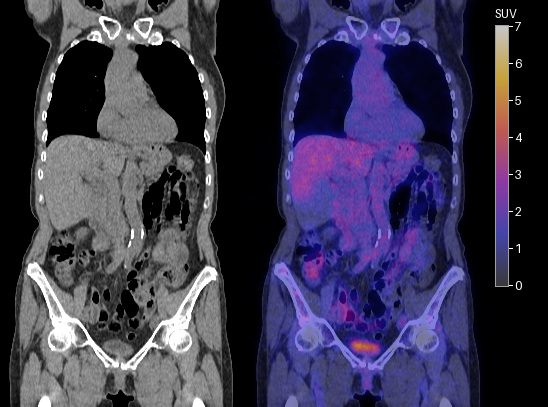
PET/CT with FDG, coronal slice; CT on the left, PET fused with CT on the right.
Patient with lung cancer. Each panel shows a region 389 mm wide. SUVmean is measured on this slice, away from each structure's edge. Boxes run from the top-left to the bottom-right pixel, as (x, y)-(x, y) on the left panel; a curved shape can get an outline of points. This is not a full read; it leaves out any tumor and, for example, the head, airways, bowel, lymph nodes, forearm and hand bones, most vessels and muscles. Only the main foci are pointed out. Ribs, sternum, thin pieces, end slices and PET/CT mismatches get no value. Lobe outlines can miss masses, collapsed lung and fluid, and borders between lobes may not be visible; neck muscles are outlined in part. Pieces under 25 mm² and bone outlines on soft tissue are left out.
The plane lies in the middle of the trunk.
On this slice:
- Urinary bladder: (103, 339)-(132, 355); peak SUV 5.2 in this picture
- Right kidney: (76, 227)-(85, 237)
- Liver: (43, 135)-(128, 230); SUVmean about 2.2
- Left lower lobe: (176, 113)-(204, 151); SUVmean about 0.3, well below the liver
- Right lower lobe: (46, 120)-(97, 145); SUVmean about 0.8, well below the liver
- Right middle lobe: (46, 86)-(103, 130); SUVmean about 0.4, well below the liver
- Left upper lobe: (136, 43)-(204, 125); SUVmean about 0.4, well below the liver
- Right upper lobe: (54, 41)-(111, 91); SUVmean about 0.5, well below the liver
- Pancreas: (142, 163)-(159, 175) and (102, 180)-(114, 200); SUVmean about 2.0, similar to the liver
- Stomach: (139, 146)-(171, 168); SUVmean about 2.1, similar to the liver
- Myocardium: outline (144, 103) (157, 105) (173, 116) (178, 128) (175, 138) (169, 142) (150, 142) (137, 134) (133, 118) (138, 118) (146, 134) (154, 139) (166, 139) (173, 132) (172, 120) (164, 113) (157, 110) (142, 113) (140, 107); SUVmean about 1.5, below the liver
- Right atrium: (96, 99)-(124, 138); SUVmean about 1.6, below the liver
- Left ventricle: (134, 109)-(172, 138); SUVmean about 1.5, below the liver
- Right ventricle: (118, 118)-(143, 143); SUVmean about 1.6, below the liver
- Aorta: (106, 51)-(136, 113) and (123, 163)-(142, 252); SUVmean about 1.9, similar to the liver
- Left common iliac artery: (125, 253)-(134, 269)
- Left external iliac artery: (153, 313)-(158, 320)
- Right iliac artery: outline (123, 251) (127, 251) (127, 256) (117, 264) (113, 271) (107, 273) (107, 264) (111, 263); SUVmean about 1.9, similar to the liver
- Right external iliac artery: (84, 306)-(88, 310)
- Left external iliac or femoral vein: (150, 319)-(157, 327)
- Right external iliac vein: (81, 311)-(88, 322)
- Inferior vena cava: (109, 195)-(124, 228) and (113, 234)-(124, 248); SUVmean about 2.0, similar to the liver
- Portal and splenic vein: (84, 167)-(105, 177)
- Main pulmonary artery: (128, 71)-(146, 104); SUVmean about 1.9, similar to the liver
- Left gluteus medius: (205, 285)-(218, 333); SUVmean about 0.8
- Right gluteus medius: (20, 289)-(34, 337); SUVmean about 0.8
- Left gluteus minimus: (194, 289)-(207, 338); SUVmean about 0.8
- Right gluteus minimus: (31, 281)-(45, 340); SUVmean about 0.9
- Left iliopsoas: (156, 281)-(193, 318) and (180, 349)-(197, 376); SUVmean about 0.9
- Right iliopsoas: (47, 278)-(84, 318) and (48, 354)-(61, 372); SUVmean about 1.0
- Left hip bone: outline (205, 266) (211, 266) (216, 275) (215, 278) (206, 282) (199, 289) (186, 327) (174, 329) (163, 348) (162, 346) (161, 348) (150, 346) (135, 368) (121, 368) (121, 362) (124, 364) (139, 352) (139, 349) (153, 335) (155, 328) (158, 327) (161, 321) (171, 319) (176, 314); SUVmean about 1.4
- Right hip bone: outline (29, 263) (38, 264) (42, 275) (65, 314) (71, 319) (77, 319) (82, 324) (91, 340) (109, 358) (117, 362) (117, 367) (106, 367) (89, 344) (76, 346) (64, 331) (57, 329) (53, 325) (41, 287) (27, 273); SUVmean about 1.6
- Left clavicle: (134, 17)-(152, 38); SUVmean about 1.5
- Right clavicle: (99, 15)-(119, 38); SUVmean about 1.3
- Left femur: (169, 330)-(191, 352) and (192, 398)-(204, 406); SUVmean about 0.8
- Right femur: (48, 328)-(70, 352) and (38, 396)-(50, 406); SUVmean about 1.0
- Sternum: (127, 36)-(133, 38)
- Right ribs: (87, 32)-(100, 42) and (71, 41)-(77, 46) and (57, 54)-(62, 63) and (50, 73)-(54, 82) and (47, 94)-(51, 100) and (42, 111)-(45, 121) and (43, 131)-(46, 142) and (41, 150)-(44, 160) and (38, 169)-(42, 179) and (40, 195)-(42, 200)
- Left ribs: (153, 34)-(161, 44) and (172, 41)-(179, 46) and (188, 56)-(193, 63) and (198, 75)-(202, 82) and (203, 92)-(206, 100) and (205, 109)-(210, 117) and (205, 131)-(208, 142) and (205, 152)-(209, 162) and (206, 174)-(210, 185) and (203, 197)-(208, 207)